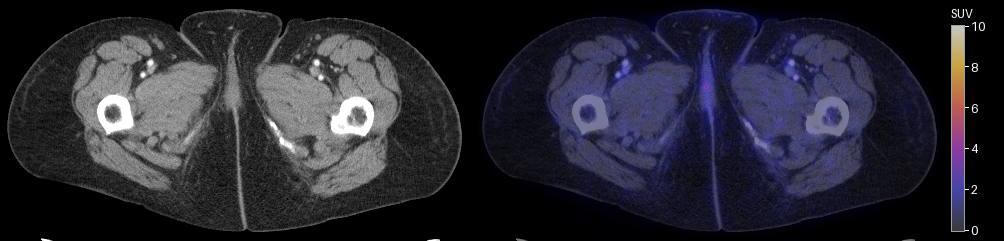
FDG PET/CT, transverse slice; CT on the left, PET fused with CT on the right.
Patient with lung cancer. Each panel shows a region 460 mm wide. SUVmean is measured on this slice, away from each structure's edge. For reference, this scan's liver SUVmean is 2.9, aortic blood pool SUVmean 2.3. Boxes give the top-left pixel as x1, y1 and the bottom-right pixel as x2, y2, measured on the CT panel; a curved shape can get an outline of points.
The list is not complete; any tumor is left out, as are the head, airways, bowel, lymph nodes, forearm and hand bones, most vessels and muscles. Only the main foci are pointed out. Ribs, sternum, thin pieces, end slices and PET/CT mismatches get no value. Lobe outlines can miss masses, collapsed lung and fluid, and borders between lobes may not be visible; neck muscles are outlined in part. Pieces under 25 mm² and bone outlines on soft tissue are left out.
Pelvis.
Outlined structures:
Left gluteus maximus: x1=317 y1=144 x2=384 y2=194; SUVmean about 0.7
Right gluteus maximus: x1=91 y1=139 x2=164 y2=186; SUVmean about 0.7
Left inferior pubic (ischiopubic) ramus and ischium: x1=269 y1=121 x2=293 y2=149
Left femur: x1=331 y1=97 x2=373 y2=135; SUVmean about 0.9
Right femur: x1=97 y1=95 x2=135 y2=133; SUVmean about 0.9